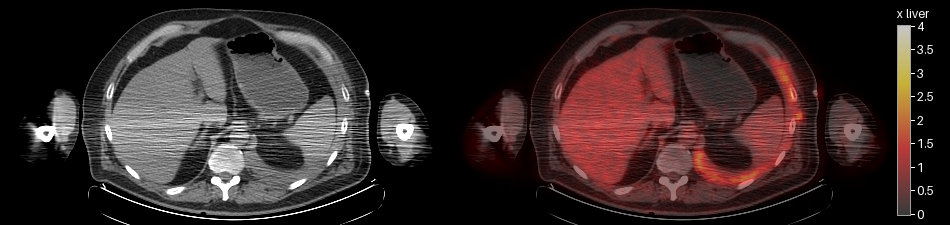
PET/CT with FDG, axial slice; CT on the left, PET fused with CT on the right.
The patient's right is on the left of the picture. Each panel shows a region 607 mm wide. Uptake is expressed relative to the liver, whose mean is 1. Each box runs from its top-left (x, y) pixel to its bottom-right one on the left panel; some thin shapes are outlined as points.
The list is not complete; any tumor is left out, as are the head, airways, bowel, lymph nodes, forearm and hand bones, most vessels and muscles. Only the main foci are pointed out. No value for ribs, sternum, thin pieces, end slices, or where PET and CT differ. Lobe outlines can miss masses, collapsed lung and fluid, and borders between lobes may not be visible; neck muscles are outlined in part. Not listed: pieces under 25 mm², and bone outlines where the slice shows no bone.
The slice passes through the abdomen.
Structures:
- Right adrenal gland: (191, 129) to (207, 148)
- Liver: (110, 37) to (226, 183); mean uptake on this slice 1.1 times the whole liver's mean
- Spleen: (283, 95) to (336, 166); mean uptake 0.8 times the liver's
- Stomach: (225, 32) to (308, 120); mean uptake 0.1 times the liver's
- Aorta: (231, 129) to (248, 144); mean uptake 0.8 times the liver's
- Inferior vena cava: (203, 116) to (216, 126)
- Portal and splenic vein: (198, 91) to (203, 99)
- Left deep back muscles: (230, 185) to (275, 203); mean uptake 0.5 times the liver's
- Right deep back muscles: (184, 185) to (220, 201); mean uptake 0.5 times the liver's
- Left humerus: (396, 123) to (412, 139); mean uptake 0.3 times the liver's
- Right humerus: (35, 126) to (55, 141)
- Vertebrae (parts of two levels): (209, 155) to (231, 172) and (233, 176) to (239, 180) and (213, 177) to (219, 179) and outline (211, 180) (219, 181) (222, 184) (228, 184) (231, 181) (236, 180) (238, 182) (232, 184) (227, 189) (227, 198) (224, 200) (221, 188) (212, 183)
- Right ribs: (107, 84) to (112, 98) and (105, 126) to (111, 139) and (125, 166) to (138, 178) and (166, 187) to (183, 193)
- Left ribs: (342, 86) to (348, 100) and (341, 118) to (347, 133) and (327, 151) to (336, 164) and (290, 179) to (305, 188)